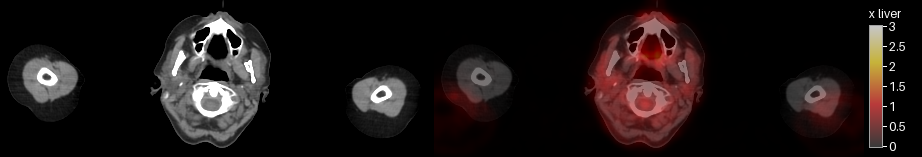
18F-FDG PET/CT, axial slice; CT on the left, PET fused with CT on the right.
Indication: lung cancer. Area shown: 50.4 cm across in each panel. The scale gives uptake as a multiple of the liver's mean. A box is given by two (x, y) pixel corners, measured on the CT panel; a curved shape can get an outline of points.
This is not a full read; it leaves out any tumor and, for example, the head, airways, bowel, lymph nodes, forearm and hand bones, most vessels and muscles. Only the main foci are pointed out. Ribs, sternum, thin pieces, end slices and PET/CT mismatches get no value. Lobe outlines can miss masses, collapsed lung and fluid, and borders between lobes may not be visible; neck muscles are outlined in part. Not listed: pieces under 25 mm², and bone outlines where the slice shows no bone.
Level of the upper cervical spine.
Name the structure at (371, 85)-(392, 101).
Left humerus.
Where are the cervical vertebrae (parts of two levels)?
At (193, 82)-(235, 116) and (210, 87)-(216, 96).
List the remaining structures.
Right humerus: (37, 67)-(56, 84)